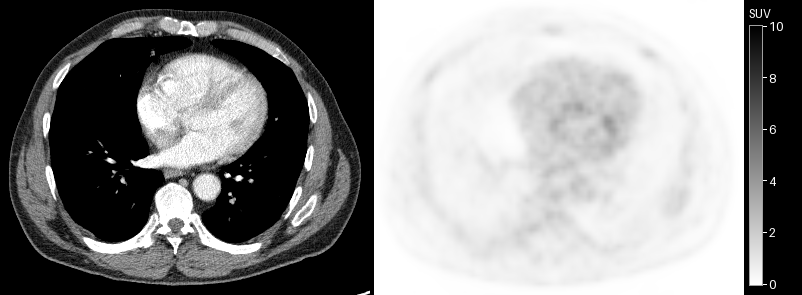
[18F]FDG PET/CT, axial slice; left: CT; right: PET, darker meaning more uptake.
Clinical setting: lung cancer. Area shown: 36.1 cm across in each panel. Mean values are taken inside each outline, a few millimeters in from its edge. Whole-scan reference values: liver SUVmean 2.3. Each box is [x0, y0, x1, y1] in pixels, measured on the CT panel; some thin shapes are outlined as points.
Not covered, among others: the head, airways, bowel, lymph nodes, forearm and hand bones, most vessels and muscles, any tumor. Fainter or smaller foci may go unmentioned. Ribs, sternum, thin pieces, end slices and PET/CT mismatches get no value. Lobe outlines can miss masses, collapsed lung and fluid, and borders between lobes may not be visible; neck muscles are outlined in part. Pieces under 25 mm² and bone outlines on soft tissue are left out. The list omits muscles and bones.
Chest.
Outlined structures:
Left lower lobe: [202, 143, 304, 242]; SUVmean 0.6, well below the liver
Right lower lobe: [49, 106, 164, 241]; SUVmean 0.5, well below the liver
Right middle lobe: [51, 37, 190, 133]; SUVmean 0.5, well below the liver
Left upper lobe: outline 214,40 230,40 261,49 292,71 309,109 306,153 297,153 279,142 254,145 267,130 270,118 267,86 238,54 214,44; SUVmean 0.4, well below the liver
Myocardium: outline 243,74 253,75 266,86 269,114 255,144 242,153 228,156 223,153 225,149 238,143 256,121 259,110 256,89 252,85 243,85 215,110 191,108 216,86; SUVmean 2.0, similar to the liver
Left atrium: [157, 129, 224, 167]; SUVmean 1.8, below the liver
Right atrium: [134, 75, 181, 144]; SUVmean 1.6, below the liver
Left ventricle: [188, 86, 258, 148]; SUVmean 2.3, similar to the liver
Right ventricle: [163, 52, 244, 110]; SUVmean 1.7, below the liver
Aorta: [193, 172, 219, 201]; SUVmean 1.9, below the liver